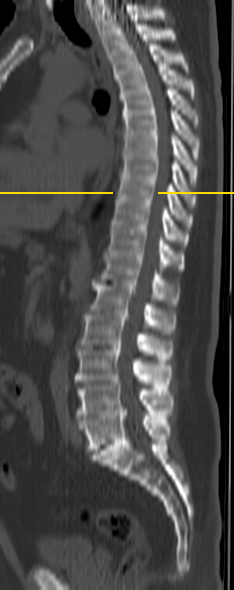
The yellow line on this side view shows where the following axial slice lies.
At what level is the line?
The line crosses the T9 vertebral body.
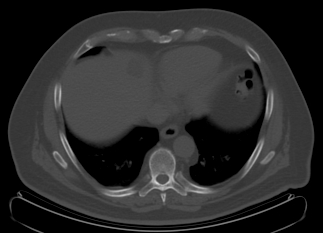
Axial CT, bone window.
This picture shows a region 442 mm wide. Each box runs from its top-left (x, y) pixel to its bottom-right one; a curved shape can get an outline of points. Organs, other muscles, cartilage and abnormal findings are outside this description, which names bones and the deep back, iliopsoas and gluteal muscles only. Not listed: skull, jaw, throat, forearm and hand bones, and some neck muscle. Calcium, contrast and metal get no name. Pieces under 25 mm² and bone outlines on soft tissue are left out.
On this slice:
- Part of T8: (161, 193) to (165, 201)
- T9 vertebra: (139, 149) to (186, 196)
- Left 6th rib: (247, 47) to (260, 63)
- Left 7th rib: (265, 90) to (273, 120)
- Left 8th rib: outline (261, 140) (263, 140) (263, 142) (257, 157) (245, 175) (241, 178) (247, 162)
- Left 9th rib: outline (177, 173) (180, 174) (185, 182) (199, 187) (218, 190) (212, 193) (188, 191) (176, 178)
- Right 6th rib: (74, 40) to (90, 58)
- Right 7th rib: (54, 84) to (60, 109)
- Right 8th rib: outline (60, 133) (64, 136) (75, 158) (79, 170) (68, 155) (62, 143)
- Right 9th rib: (97, 187) to (135, 196)
- Sternum: (155, 35) to (172, 42)
- Left scapula: (261, 152) to (273, 163)
- Right scapula: (53, 151) to (66, 167)
- Left deep back muscles: (167, 192) to (200, 206)
- Right deep back muscles: (129, 191) to (159, 205)